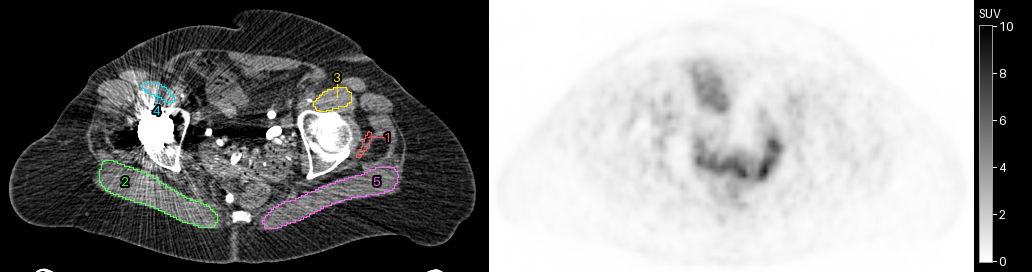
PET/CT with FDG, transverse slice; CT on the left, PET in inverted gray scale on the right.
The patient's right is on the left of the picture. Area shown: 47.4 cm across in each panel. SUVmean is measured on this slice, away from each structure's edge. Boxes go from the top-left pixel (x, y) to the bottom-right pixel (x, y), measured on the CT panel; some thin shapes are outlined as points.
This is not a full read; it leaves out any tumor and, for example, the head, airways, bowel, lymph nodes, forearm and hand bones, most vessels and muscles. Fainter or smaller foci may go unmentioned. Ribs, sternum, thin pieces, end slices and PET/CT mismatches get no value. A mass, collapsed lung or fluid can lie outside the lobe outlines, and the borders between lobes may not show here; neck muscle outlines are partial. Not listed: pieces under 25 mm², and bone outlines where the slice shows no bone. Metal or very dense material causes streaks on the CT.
The slice passes through the pelvis.
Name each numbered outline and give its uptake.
1: left gluteus minimus
2: right gluteus maximus, mean SUV 0.7
3: left iliopsoas muscle, mean SUV 1.0
4: right iliopsoas muscle, mean SUV 1.0
5: left gluteus maximus, mean SUV 0.7
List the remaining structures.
Left external iliac or femoral artery: (307, 91) to (315, 102)
Right external iliac or femoral artery: (175, 86) to (183, 94)
Left external iliac or femoral vein: (298, 98) to (307, 111)
Right external iliac or femoral vein: (181, 94) to (187, 103)
Left gluteus medius: (372, 160) to (380, 165)
Right gluteus medius: (116, 152) to (129, 160)
Left iliac bone and acetabulum: (298, 109) to (349, 179); mean SUV 1.1
Right pelvic bone: (138, 98) to (189, 171); mean SUV 1.4
Coccyx or lowest sacrum: (231, 211) to (250, 220)
Left femur: (315, 115) to (353, 153); mean SUV 0.8
Right femur: (137, 114) to (173, 145)
There is increased uptake outside the named organs at (206, 137) to (292, 180), (214, 84) to (237, 110) and (209, 83) to (217, 91) (brightest of these: SUV up to 9.0 here).